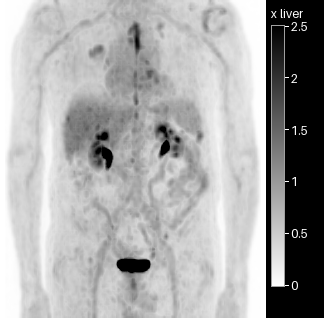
FDG PET of the trunk, maximum intensity projection, seen from the front, shoulders to thighs, in inverted gray scale.
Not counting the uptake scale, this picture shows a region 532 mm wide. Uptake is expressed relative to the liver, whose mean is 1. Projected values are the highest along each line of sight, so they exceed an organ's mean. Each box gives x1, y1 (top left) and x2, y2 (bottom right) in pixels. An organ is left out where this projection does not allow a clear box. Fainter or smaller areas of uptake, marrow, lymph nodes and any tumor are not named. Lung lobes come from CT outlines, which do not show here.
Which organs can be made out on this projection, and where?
From top to bottom:
- Liver: x1=62 y1=93 x2=144 y2=170; projected value about 1.1 x the liver's mean
- Spleen: x1=160 y1=98 x2=202 y2=145; projected value about 0.9 x the liver's mean
- Left kidney: x1=152 y1=119 x2=189 y2=168; peak above 2.5 times the liver's mean, the top of the scale
- Right kidney: x1=85 y1=127 x2=113 y2=178; peak above 2.5 times the liver's mean, the top of the scale
- Urinary bladder: x1=115 y1=257 x2=151 y2=273; peak above 2.5 times the liver's mean, the top of the scale
There is a focus of increased uptake over the sternum (peak above 2.5 times the liver's mean, the top of the scale), at x1=133 y1=34 x2=139 y2=50. Focal uptake in the chest, near the midline, at x1=132 y1=22 x2=139 y2=28: peak uptake 2.0 times the liver's mean.